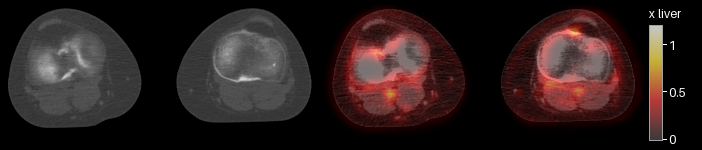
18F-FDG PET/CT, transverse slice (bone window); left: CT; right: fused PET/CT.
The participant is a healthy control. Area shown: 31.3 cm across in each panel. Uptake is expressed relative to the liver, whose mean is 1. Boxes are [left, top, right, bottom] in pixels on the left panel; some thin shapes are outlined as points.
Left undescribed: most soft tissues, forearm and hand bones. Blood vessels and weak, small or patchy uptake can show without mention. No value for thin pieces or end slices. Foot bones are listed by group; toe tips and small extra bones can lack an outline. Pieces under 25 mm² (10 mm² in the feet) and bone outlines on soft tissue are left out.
Level of the knees.
Outlined structures:
Right femur: [88, 41, 97, 56]
Left tibia: [213, 30, 285, 82]; mean uptake 0.1 times the liver's
Right tibia: [31, 34, 99, 83]; mean uptake 0.1 times the liver's